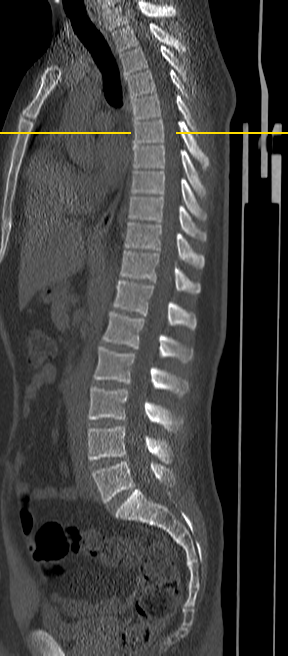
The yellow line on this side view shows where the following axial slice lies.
The slice is at T6.
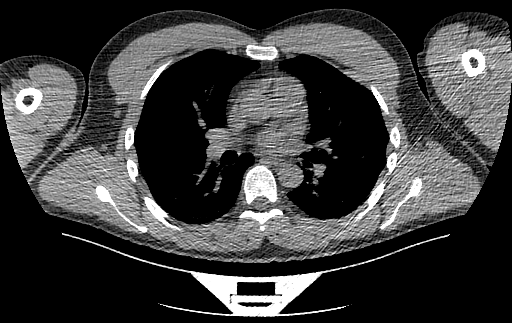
Axial CT, soft-tissue window.
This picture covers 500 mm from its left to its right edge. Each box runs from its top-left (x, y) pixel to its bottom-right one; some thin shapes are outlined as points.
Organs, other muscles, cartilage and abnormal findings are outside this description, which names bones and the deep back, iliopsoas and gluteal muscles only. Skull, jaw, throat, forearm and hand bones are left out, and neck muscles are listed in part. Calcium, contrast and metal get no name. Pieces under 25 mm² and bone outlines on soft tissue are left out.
[{"structure": "T6 vertebra", "location": "(244, 166) to (276, 202) and (240, 209) to (282, 222)"}, {"structure": "left 3rd rib", "location": "(372, 88) to (387, 111)"}, {"structure": "left 4th rib", "location": "(391, 128) to (399, 147)"}, {"structure": "left 5th rib", "location": "(388, 154) to (396, 171)"}, {"structure": "left 6th rib", "location": "(358, 183) to (382, 218)"}, {"structure": "right 3rd rib", "location": "(141, 66) to (165, 98)"}, {"structure": "right 4th rib", "location": "(126, 128) to (133, 148)"}, {"structure": "right 5th rib", "location": "(127, 160) to (137, 181)"}, {"structure": "right 6th rib", "location": "(146, 199) to (177, 228)"}, {"structure": "sternum", "location": "(246, 45) to (276, 59)"}, {"structure": "left humerus", "location": "(461, 49) to (485, 76)"}, {"structure": "right humerus", "location": "(15, 88) to (42, 113)"}, {"structure": "left scapula", "location": "(381, 178) to (421, 227)"}, {"structure": "right scapula", "location": "(96, 185) to (145, 230)"}, {"structure": "left deep back muscles", "location": "(268, 219) to (307, 241)"}, {"structure": "right deep back muscles", "location": "(218, 219) to (259, 244)"}]